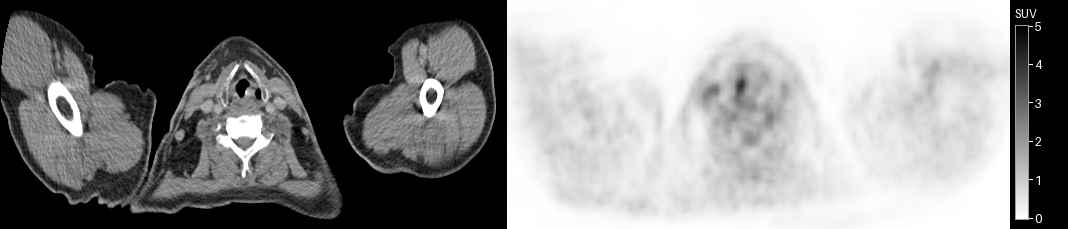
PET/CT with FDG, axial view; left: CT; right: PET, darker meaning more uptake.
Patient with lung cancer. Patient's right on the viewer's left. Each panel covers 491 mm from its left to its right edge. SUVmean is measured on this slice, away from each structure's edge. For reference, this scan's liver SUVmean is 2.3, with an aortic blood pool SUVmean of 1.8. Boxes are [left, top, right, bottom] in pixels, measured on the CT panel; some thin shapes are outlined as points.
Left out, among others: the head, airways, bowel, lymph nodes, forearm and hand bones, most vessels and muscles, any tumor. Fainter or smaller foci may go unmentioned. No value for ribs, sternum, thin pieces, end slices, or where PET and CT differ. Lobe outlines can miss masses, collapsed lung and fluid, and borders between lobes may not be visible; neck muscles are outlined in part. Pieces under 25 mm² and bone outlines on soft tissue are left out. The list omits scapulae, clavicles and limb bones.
Middle of the neck.
Left deep back muscles (part), [255, 151, 280, 178], SUVmean 1.2. The right deep back muscles (part) are at [214, 154, 236, 178], SUVmean 1.1. Cervical vertebrae (parts of two levels): [229, 115, 257, 131] and outline 258,117 259,133 273,136 250,155 243,176 244,162 240,155 218,142 217,135 230,137 228,125 240,132 247,131 257,124.
Focal uptake in the middle of the neck, right of the midline, in front of the spine, at [230, 79, 237, 94]: peak SUV 4.1 in this picture.